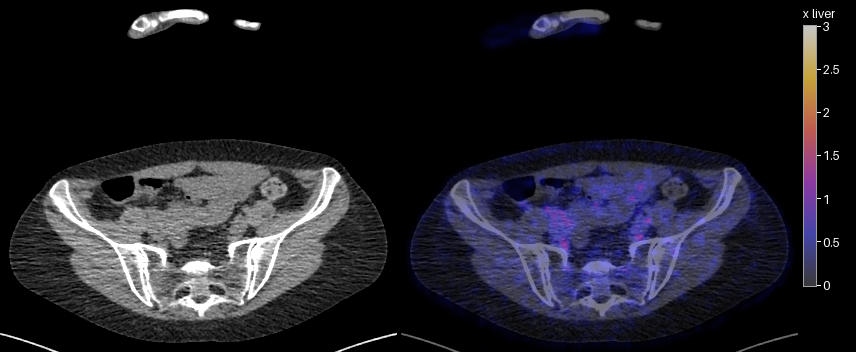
18F-FDG PET/CT, axial slice; left: CT; right: fused PET/CT.
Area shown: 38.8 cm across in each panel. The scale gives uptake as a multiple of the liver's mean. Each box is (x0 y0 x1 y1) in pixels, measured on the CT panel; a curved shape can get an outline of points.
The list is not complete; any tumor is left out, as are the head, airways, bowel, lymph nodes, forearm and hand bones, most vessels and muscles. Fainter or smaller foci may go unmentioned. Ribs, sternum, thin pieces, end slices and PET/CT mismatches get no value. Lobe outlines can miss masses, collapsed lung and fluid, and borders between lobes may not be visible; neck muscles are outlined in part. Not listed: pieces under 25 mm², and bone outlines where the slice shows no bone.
Pelvic level.
Right iliac artery: (149 213 158 221). Left iliac vein: (233 216 248 232). The right iliac vein is at (147 222 160 233). Left deep back muscles at (210 306 228 316). Right deep back muscles (169 305 195 319): mean uptake 0.2 times the liver's. Left gluteus maximus, outline 318,245 323,252 311,273 271,301 247,310 249,303 276,274, mean uptake 0.2 times the liver's. Right gluteus maximus, outline 72,254 77,254 96,270 120,283 160,316 153,318 129,309 85,281 70,262, mean uptake 0.2 times the liver's. Left gluteus medius, outline 339,193 345,194 346,210 334,227 276,269 276,259 287,237 325,213, mean uptake 0.3 times the liver's. Right gluteus medius, outline 52,213 98,240 120,263 121,278 105,272 67,244 48,221 48,214, mean uptake 0.2 times the liver's. Left iliopsoas, outline 318,182 320,193 315,204 305,215 275,232 262,233 257,225 245,218 245,209 262,200 271,203 276,214 298,208 306,202, mean uptake 0.3 times the liver's. The right iliopsoas is at (79 206 146 241), mean uptake 0.3 times the liver's. Left ilium, outline 324,168 335,169 340,176 328,204 283,237 278,243 268,278 251,298 247,298 247,286 252,276 253,240 274,236 309,212 321,193, mean uptake 0.3 times the liver's. The right ilium is at outline 62,179 67,182 67,190 78,212 90,225 119,243 140,245 138,252 143,260 143,275 151,294 151,305 145,304 133,292 115,248 59,210 50,196 50,189, mean uptake 0.2 times the liver's. Sacrum, (139 239 254 316), mean uptake 0.4 times the liver's.